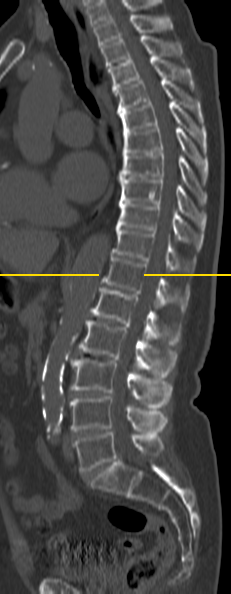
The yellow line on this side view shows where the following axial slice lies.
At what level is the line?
Level: T12.
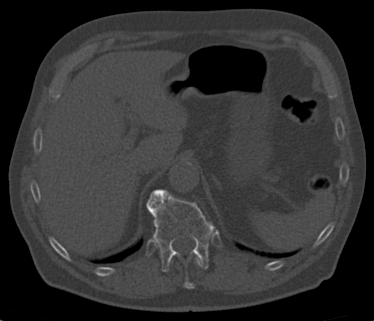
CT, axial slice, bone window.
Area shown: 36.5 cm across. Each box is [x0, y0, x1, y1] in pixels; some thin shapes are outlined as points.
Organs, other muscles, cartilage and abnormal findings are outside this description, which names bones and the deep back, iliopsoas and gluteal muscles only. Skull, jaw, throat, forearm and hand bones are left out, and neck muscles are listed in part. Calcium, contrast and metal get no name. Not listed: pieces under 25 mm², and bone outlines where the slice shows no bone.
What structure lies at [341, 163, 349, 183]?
Left 9th rib.
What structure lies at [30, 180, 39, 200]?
Right 9th rib.
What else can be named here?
Right deep back muscles: [110, 261, 178, 293]
Left 11th rib: [265, 260, 283, 270]
Right 10th rib: [48, 237, 69, 260]
Left 8th rib: [334, 117, 344, 139]
Left deep back muscles: [197, 257, 264, 290]
Right 8th rib: [33, 127, 41, 151]
Left 10th rib: [314, 221, 333, 245]
Left 12th rib: [211, 231, 218, 241]
Right 11th rib: [94, 267, 113, 276]
Part of T11: [185, 281, 193, 288]
T12 vertebra: [152, 195, 212, 271]
Right 12th rib: [148, 240, 155, 248]